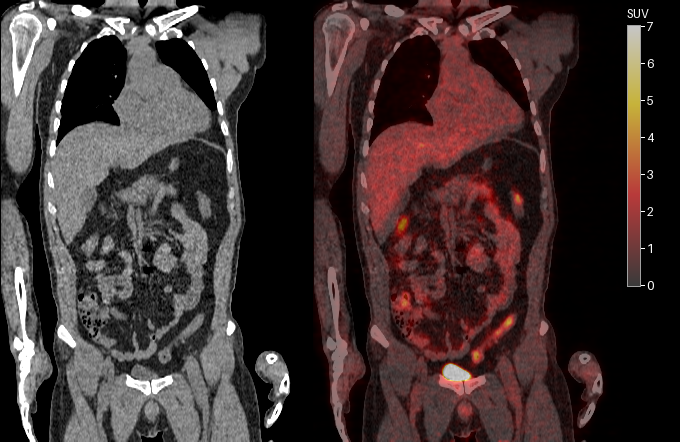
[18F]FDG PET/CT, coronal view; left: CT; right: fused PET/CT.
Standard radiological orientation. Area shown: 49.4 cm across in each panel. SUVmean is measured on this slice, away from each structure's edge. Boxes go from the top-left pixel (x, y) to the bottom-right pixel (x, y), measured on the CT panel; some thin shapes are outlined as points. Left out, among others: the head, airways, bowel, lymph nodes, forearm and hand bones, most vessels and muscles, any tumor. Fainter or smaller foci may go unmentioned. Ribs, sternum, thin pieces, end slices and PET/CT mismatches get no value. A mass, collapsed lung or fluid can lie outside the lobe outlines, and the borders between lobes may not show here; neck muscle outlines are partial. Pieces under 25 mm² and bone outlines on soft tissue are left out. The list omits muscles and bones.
The plane lies in the front part of the trunk.
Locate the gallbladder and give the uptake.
At (82, 187) to (95, 211); SUVmean about 0.9, below the liver.
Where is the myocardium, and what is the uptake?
At (161, 88) to (210, 132); SUVmean about 1.2, below the liver.
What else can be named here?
Stomach: (168, 157) to (179, 169)
Right middle lobe: (61, 84) to (121, 124); SUVmean about 0.4, well below the liver
Pancreas: (117, 176) to (163, 201); SUVmean about 1.1, below the liver
Left iliac or femoral vein: (185, 360) to (196, 387); SUVmean about 0.7, below the liver
Right iliac or femoral artery: (98, 386) to (103, 396) and (105, 356) to (110, 364)
Left iliac or femoral artery: outline (190, 354) (197, 361) (205, 390) (201, 390) (198, 385) (194, 367) (188, 359)
Right atrium: (115, 86) to (144, 126); SUVmean about 1.4, below the liver
Right iliac or femoral vein: (107, 361) to (114, 389)
Liver: (53, 124) to (177, 242); SUVmean about 1.7
Right upper lobe: (65, 36) to (125, 89); SUVmean about 0.4, well below the liver
Left ventricle: (178, 97) to (203, 124); SUVmean about 1.2, below the liver
Junction of the right ventricular outflow tract and the main pulmonary artery: (154, 64) to (181, 95); SUVmean about 1.4, below the liver
Portal and splenic vein: (131, 195) to (146, 201) and (111, 161) to (118, 168)
Left upper lobe: (156, 39) to (216, 109); SUVmean about 0.3, well below the liver
Right lower lobe: outline (84, 116) (97, 116) (100, 121) (76, 124) (65, 132) (56, 143) (60, 124) (74, 122)
Aorta: (129, 45) to (156, 98); SUVmean about 1.3, below the liver
Right ventricle: (139, 97) to (187, 134); SUVmean about 1.6, similar to the liver
Further areas of uptake in the abdomen or pelvis: (129, 363) to (157, 381), (86, 221) to (92, 227) and (161, 352) to (163, 357); brightest of these: peak over SUV 7, where the scale ends.